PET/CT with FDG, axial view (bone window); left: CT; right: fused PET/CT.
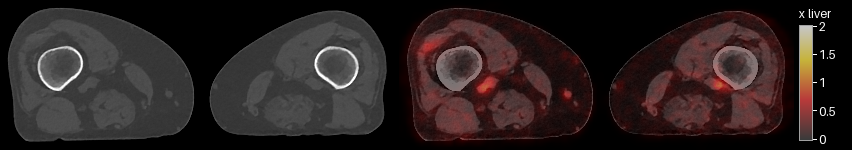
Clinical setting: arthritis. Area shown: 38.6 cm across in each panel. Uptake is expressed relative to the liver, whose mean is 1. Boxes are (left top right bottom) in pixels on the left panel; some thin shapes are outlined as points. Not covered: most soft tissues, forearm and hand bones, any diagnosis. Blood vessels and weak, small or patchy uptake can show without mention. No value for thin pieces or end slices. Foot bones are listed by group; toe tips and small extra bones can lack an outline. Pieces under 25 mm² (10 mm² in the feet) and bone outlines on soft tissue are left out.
Thigh level.
On this slice:
- Left femur: (314 46 359 88); mean uptake 0.1 times the liver's
- Right femur: (37 44 82 89); mean uptake 0.1 times the liver's